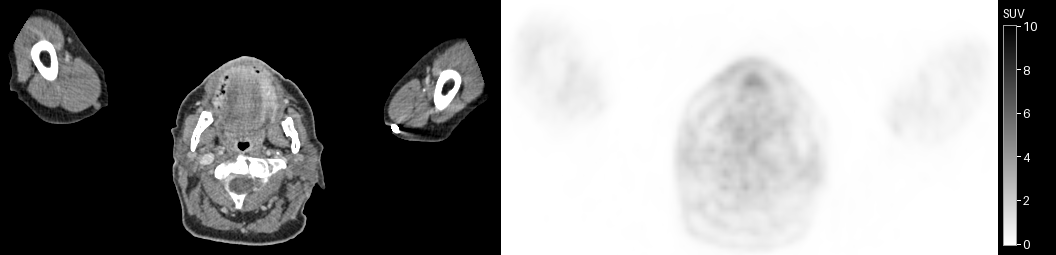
PET/CT with FDG, transverse slice; CT on the left, PET in inverted gray scale on the right.
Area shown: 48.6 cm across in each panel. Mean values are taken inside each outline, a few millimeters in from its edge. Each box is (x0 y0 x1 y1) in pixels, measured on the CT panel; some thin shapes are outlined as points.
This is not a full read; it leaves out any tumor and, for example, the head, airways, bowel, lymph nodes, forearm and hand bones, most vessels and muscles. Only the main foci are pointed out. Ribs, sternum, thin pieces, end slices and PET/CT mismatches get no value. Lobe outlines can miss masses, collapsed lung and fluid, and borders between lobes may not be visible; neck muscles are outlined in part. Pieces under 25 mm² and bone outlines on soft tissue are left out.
Level of the upper cervical spine.
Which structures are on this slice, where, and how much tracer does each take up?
[{"structure": "left humerus", "location": "(434 69 460 110)", "uptake": "SUVmean 0.5"}, {"structure": "right humerus", "location": "(31 39 57 81)", "uptake": "SUVmean 0.5"}, {"structure": "cervical vertebrae (parts of two levels)", "location": "(249 158 285 177) and (228 161 247 174) and (216 164 224 177) and (231 193 244 207)"}]
There is a focus of increased uptake at the level of the upper neck, over 4 cm in front of the spine, near the midline (peak SUV 4.0 in this picture), at (243 74 262 87).